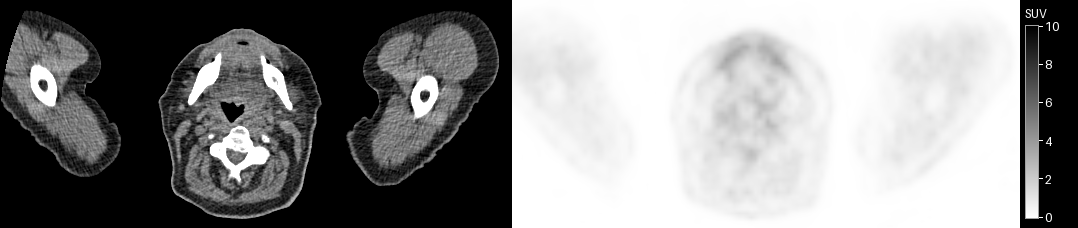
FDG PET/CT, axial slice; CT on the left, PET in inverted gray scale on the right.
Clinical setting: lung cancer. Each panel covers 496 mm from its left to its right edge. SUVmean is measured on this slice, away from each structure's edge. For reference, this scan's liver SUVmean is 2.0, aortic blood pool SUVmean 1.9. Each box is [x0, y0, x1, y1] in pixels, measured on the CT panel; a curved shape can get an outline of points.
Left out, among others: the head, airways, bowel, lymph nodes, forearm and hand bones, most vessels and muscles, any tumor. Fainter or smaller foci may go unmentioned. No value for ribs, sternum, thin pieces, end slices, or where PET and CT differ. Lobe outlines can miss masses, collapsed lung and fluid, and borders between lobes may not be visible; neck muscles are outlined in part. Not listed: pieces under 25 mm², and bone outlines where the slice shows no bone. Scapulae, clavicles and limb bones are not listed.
Level of the upper cervical spine.
Cervical vertebrae (parts of two levels) [230, 126, 248, 139] and [262, 136, 269, 141] and outline 227,136 238,146 249,140 253,148 266,149 268,158 263,164 252,162 241,168 238,181 230,176 230,169 222,160 210,153 210,146 221,145: SUVmean about 1.0.
Focal uptake at the level of the upper neck, over 4 cm in front of the spine, at [247, 44, 273, 68]: peak SUV 3.6 in this picture. A focus of increased uptake lies at the level of the upper neck, over 4 cm in front of the spine, at [208, 45, 236, 68]; peak SUV 3.5 in this picture.